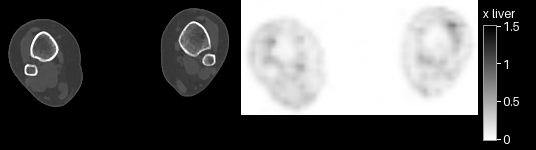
[18F]FDG PET/CT, axial view (bone window); CT on the left, PET in inverted gray scale on the right.
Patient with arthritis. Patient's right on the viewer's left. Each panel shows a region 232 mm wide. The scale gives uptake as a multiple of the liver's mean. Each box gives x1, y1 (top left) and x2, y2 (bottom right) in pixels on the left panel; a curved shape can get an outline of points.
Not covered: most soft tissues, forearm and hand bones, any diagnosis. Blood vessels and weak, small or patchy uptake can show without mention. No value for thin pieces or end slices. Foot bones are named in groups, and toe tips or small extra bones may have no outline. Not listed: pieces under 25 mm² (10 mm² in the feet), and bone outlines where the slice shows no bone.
Lower legs.
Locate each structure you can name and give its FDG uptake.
| Structure | Location | Uptake |
|---|---|---|
| left fibula | x1=203 y1=51 x2=216 y2=65 | - |
| right fibula | x1=25 y1=63 x2=37 y2=76 | - |
| left tibia | x1=178 y1=21 x2=211 y2=57 | mean uptake 0.1 times the liver's |
| right tibia | x1=29 y1=31 x2=57 y2=62 | mean uptake 0.1 times the liver's |